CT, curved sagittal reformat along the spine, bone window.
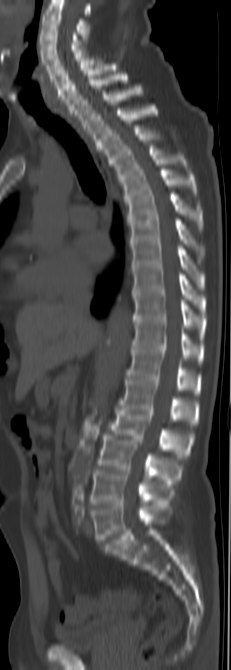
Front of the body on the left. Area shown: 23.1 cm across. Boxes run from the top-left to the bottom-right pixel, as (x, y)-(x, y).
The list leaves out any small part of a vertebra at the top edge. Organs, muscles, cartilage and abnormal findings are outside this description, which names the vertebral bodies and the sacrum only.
Vertebral bodies, top to bottom:
- C2: (42, 0)-(63, 24) (cut by the top edge)
- C3: (41, 25)-(56, 39)
- C4: (41, 45)-(56, 59)
- C5: (48, 63)-(62, 75)
- C6: (56, 78)-(69, 91)
- C7: (63, 89)-(79, 106)
- T1: (77, 104)-(95, 121)
- T2: (88, 120)-(109, 141)
- T3: (104, 135)-(124, 156)
- T4: (115, 154)-(136, 176)
- T5: (124, 175)-(147, 195)
- T6: (129, 195)-(155, 219)
- T7: (131, 218)-(160, 239)
- T8: (133, 240)-(161, 264)
- T9: (135, 268)-(163, 289)
- T10: (135, 295)-(166, 319)
- T11: (135, 325)-(166, 349)
- T12: (130, 355)-(161, 379)
- L1: (124, 380)-(155, 409)
- L2: (113, 413)-(150, 436)
- L3: (100, 439)-(136, 469)
- L4: (91, 470)-(126, 504)
- L5: (93, 505)-(123, 536)
- Sacrum and coccyx: (106, 530)-(203, 659)